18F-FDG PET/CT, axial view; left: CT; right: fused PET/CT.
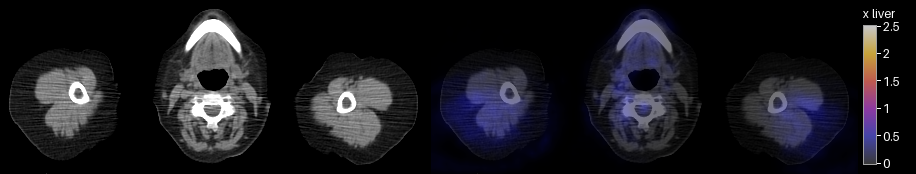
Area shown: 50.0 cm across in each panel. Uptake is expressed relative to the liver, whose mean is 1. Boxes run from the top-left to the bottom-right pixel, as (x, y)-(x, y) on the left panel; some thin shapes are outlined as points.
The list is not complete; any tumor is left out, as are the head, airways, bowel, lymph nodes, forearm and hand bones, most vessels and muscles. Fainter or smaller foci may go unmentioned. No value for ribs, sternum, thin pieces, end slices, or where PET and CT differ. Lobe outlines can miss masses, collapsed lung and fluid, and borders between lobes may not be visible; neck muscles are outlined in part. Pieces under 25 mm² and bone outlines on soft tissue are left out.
Level of the middle cervical spine.
| Structure | Location | Uptake |
|---|---|---|
| left humerus | (337, 92)-(355, 113) | mean uptake 0.1 times the liver's |
| right humerus | (69, 82)-(88, 103) | mean uptake 0.1 times the liver's |
| cervical vertebra | (192, 95)-(233, 130) | - |